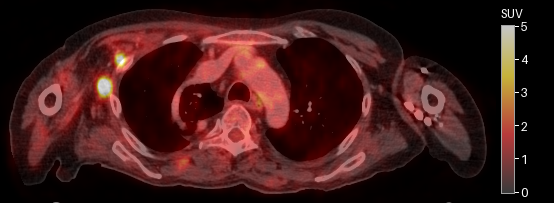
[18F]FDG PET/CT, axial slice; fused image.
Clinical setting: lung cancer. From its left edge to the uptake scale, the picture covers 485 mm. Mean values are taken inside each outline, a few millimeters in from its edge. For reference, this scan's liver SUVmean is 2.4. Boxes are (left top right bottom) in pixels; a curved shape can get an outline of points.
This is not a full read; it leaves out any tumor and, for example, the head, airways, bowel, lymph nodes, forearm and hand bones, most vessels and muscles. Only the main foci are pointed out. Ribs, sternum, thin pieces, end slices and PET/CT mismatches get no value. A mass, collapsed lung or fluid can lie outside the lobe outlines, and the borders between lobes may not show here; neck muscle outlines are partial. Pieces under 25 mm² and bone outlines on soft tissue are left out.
Chest.
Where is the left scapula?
Outline 359,152 363,152 364,158 355,167 341,170 324,180 315,179 330,174.
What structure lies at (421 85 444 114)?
Left humerus, mean SUV 0.6.
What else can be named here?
Right scapula: outline 116,140 120,141 146,169 159,174 160,177 149,175 131,158 120,157 112,148
Right paraspinal muscles: (194 150 229 173); mean SUV 1.0
Left paraspinal muscles: (237 153 273 175); mean SUV 0.9
Upper lobe of the left lung: (273 39 361 147); mean SUV 0.6, well below the liver
Right humerus: (39 83 62 114); mean SUV 0.8
Left ribs: (297 28 316 36) and (347 56 361 73) and (362 94 369 115) and (337 130 356 155)
Lower lobe of the left lung: (267 130 330 159)
Sternum: (211 31 279 45)
Right ribs: (163 36 186 42) and (203 37 211 43) and (116 57 132 72) and (111 94 121 116) and (199 121 219 143) and (122 128 153 156)
Vertebra: (199 105 256 155); mean SUV 1.6
Aorta: (237 57 289 127); mean SUV 1.7, below the liver
Upper lobe of the right lung: (120 43 199 150); mean SUV 0.5, well below the liver
A focus of increased uptake lies in the chest, right of the midline, at (97 78 111 96); peak above the display maximum of SUV 5. Focal uptake in the chest, right of the midline, next to a right rib, at (115 54 124 64): peak above the display maximum of SUV 5.